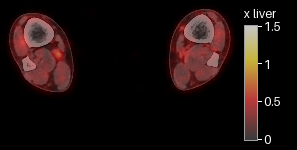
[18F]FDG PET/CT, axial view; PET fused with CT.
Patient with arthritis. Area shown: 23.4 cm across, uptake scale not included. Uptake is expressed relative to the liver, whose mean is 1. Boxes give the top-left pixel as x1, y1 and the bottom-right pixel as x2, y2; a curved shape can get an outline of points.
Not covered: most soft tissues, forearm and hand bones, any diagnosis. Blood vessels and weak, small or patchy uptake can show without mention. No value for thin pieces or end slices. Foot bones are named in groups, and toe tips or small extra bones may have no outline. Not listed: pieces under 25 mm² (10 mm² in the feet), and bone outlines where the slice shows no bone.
Lower legs.
The left fibula is at x1=207 y1=52 x2=218 y2=67. Right fibula at x1=22 y1=57 x2=35 y2=70. Left tibia, x1=184 y1=14 x2=215 y2=44, mean uptake 0.1 times the liver's. The right tibia is at x1=24 y1=17 x2=54 y2=47, mean uptake 0.1 times the liver's.